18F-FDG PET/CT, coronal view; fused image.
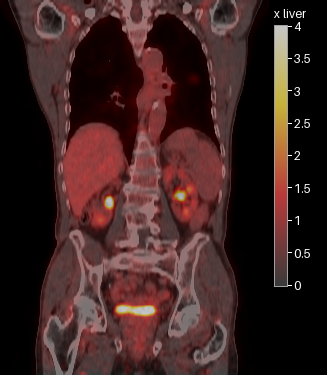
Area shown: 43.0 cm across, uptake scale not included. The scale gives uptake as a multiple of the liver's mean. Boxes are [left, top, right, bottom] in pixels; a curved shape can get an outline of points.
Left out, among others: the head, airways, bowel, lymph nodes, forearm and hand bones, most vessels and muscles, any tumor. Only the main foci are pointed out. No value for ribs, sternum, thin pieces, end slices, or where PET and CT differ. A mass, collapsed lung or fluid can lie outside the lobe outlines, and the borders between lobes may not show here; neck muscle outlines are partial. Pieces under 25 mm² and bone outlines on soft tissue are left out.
The plane lies in the middle of the trunk.
[{"structure": "right adrenal gland", "location": "[122, 166, 124, 171]"}, {"structure": "urinary bladder", "location": "[115, 306, 155, 318]", "uptake": "peak over 4 x liver, where the scale ends"}, {"structure": "left kidney", "location": "[163, 166, 198, 221]", "uptake": "mean uptake 1.3 times the liver's"}, {"structure": "right kidney", "location": "[92, 200, 112, 224] and [113, 181, 118, 186] and [97, 191, 99, 196]", "uptake": "mean uptake 1.4 times the liver's"}, {"structure": "liver", "location": "[64, 125, 122, 215]", "uptake": "here 1.1 times the whole liver's mean"}, {"structure": "left lower lobe", "location": "outline 172,94 175,94 176,102 180,106 185,106 186,109 195,109 196,112 201,112 202,116 209,116 212,119 212,127 218,146 206,130 202,130 201,127 195,127 194,124 180,124 179,127 173,127 161,140 161,134 168,118 166,100", "uptake": "mean uptake 0.3 times the liver's"}, {"structure": "right lower lobe", "location": "[69, 66, 142, 161]", "uptake": "mean uptake 0.3 times the liver's"}, {"structure": "right middle lobe", "location": "[70, 87, 94, 108]"}, {"structure": "left upper lobe", "location": "[145, 16, 210, 118]", "uptake": "mean uptake 0.2 times the liver's"}, {"structure": "right upper lobe", "location": "[70, 16, 133, 90]", "uptake": "mean uptake 0.2 times the liver's"}, {"structure": "spleen", "location": "[169, 128, 220, 199]", "uptake": "mean uptake 0.7 times the liver's"}, {"structure": "stomach", "location": "[166, 144, 178, 152]"}, {"structure": "aorta", "location": "[149, 100, 165, 136] and [143, 50, 162, 74]", "uptake": "mean uptake 0.8 times the liver's"}, {"structure": "pulmonary artery", "location": "[161, 75, 171, 83]"}, {"structure": "left gluteus medius", "location": "[199, 244, 230, 321]", "uptake": "mean uptake 0.3 times the liver's"}, {"structure": "right gluteus medius", "location": "[43, 241, 72, 318]", "uptake": "mean uptake 0.3 times the liver's"}, {"structure": "left gluteus minimus", "location": "outline 196,275 198,275 206,302 211,309 209,318 208,315 205,315 195,290 194,281"}, {"structure": "right gluteus minimus", "location": "outline 75,266 80,269 80,283 77,293 74,294 72,302 61,312 61,315 55,315 56,309 59,308 67,296", "uptake": "mean uptake 0.5 times the liver's"}, {"structure": "left psoas", "location": "[161, 194, 176, 236]", "uptake": "mean uptake 0.2 times the liver's"}, {"structure": "right psoas", "location": "[107, 197, 122, 243]", "uptake": "mean uptake 0.3 times the liver's"}, {"structure": "right iliopsoas", "location": "[85, 241, 100, 261]"}, {"structure": "left ilium and acetabulum", "location": "[169, 231, 209, 336]", "uptake": "mean uptake 0.3 times the liver's"}, {"structure": "left inferior pubic (ischiopubic) ramus", "location": "[152, 341, 160, 355]"}, {"structure": "right ilium and acetabulum", "location": "[69, 231, 105, 330]", "uptake": "mean uptake 0.3 times the liver's"}, {"structure": "right inferior pubic (ischiopubic) ramus", "location": "[114, 337, 121, 352]"}, {"structure": "sacrum", "location": "[108, 250, 177, 280]", "uptake": "mean uptake 0.5 times the liver's"}, {"structure": "left clavicle", "location": "[183, 3, 190, 11]"}, {"structure": "right clavicle", "location": "[86, 9, 94, 18]"}, {"structure": "left femur", "location": "[194, 322, 226, 365] and [183, 312, 200, 327]", "uptake": "mean uptake 0.1 times the liver's"}, {"structure": "right femur", "location": "[43, 303, 96, 374]", "uptake": "mean uptake 0.2 times the liver's"}, {"structure": "left humerus", "location": "[210, 0, 237, 30]", "uptake": "mean uptake 0.1 times the liver's"}, {"structure": "right humerus", "location": "[35, 0, 64, 40]", "uptake": "mean uptake 0.2 times the liver's"}, {"structure": "left scapula", "location": "[211, 25, 225, 36] and [196, 9, 202, 18]"}, {"structure": "right scapula", "location": "[72, 16, 79, 24]"}, {"structure": "vertebrae (parts of 13 levels)", "location": "[125, 0, 131, 2] and [141, 0, 148, 2] and [113, 0, 131, 11] and [141, 0, 160, 11] and [122, 12, 150, 27] and [128, 28, 146, 40] and [133, 44, 143, 52] and [139, 131, 145, 136] and [135, 137, 152, 152] and [131, 153, 159, 171] and [130, 172, 159, 190] and [124, 194, 155, 208] and [125, 209, 153, 227] and [127, 225, 137, 233] and [150, 225, 159, 233] and [119, 234, 138, 246] and [135, 241, 152, 252] and [152, 241, 176, 249]", "uptake": "mean uptake 0.6 times the liver's"}, {"structure": "right ribs", "location": "[105, 3, 110, 8] and [111, 9, 118, 18] and [123, 25, 125, 30] and [79, 28, 88, 40] and [70, 53, 74, 61] and [66, 72, 69, 80] and [65, 91, 69, 99] and [65, 103, 69, 115] and [66, 122, 69, 133] and [62, 144, 65, 155] and [59, 162, 61, 174] and [62, 181, 65, 190] and [67, 200, 69, 208]"}, {"structure": "left ribs", "location": "[155, 9, 162, 18] and [184, 22, 195, 33] and [148, 25, 151, 30] and [202, 44, 206, 55] and [207, 62, 211, 71] and [210, 78, 214, 86] and [211, 94, 215, 102] and [211, 109, 215, 118] and [215, 125, 219, 136] and [221, 147, 224, 155] and [222, 166, 224, 177] and [219, 191, 220, 202]"}]
Increased uptake in or close to the left kidney lies at [174, 191, 185, 199] and [188, 187, 190, 190]; brightest of these: peak over 4 x liver, where the scale ends. On PET there is increased uptake at [104, 197, 113, 208], in or next to the right kidney (peak over 4 x liver, where the scale ends).